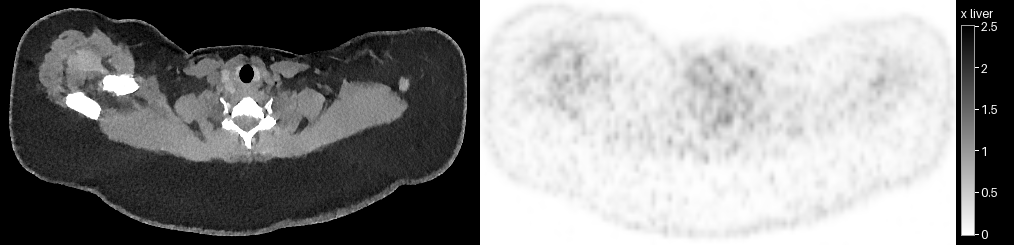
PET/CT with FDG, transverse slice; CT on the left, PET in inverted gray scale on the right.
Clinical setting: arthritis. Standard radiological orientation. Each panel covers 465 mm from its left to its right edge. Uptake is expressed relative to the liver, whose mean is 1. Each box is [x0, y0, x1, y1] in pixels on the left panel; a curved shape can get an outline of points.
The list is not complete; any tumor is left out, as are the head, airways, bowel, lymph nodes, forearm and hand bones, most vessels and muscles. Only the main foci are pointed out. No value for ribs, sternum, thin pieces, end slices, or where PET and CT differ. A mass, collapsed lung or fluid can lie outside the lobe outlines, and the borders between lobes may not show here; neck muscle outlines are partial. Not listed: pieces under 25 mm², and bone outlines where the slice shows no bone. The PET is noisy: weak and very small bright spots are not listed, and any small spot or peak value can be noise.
The slice passes through the lower neck.
The right thyroid lobe is at [222, 70, 235, 93]. Left deep back muscles (part), [255, 132, 278, 154], mean uptake 0.2 times the liver's. The right deep back muscles (part) are at [215, 132, 238, 154], mean uptake 0.2 times the liver's. The right clavicle is at [104, 76, 141, 93], mean uptake 0.4 times the liver's. Right humerus: [71, 56, 89, 73]. The right scapula is at [68, 93, 101, 123], mean uptake 0.6 times the liver's. The cervical vertebrae (parts of two levels) are at [233, 97, 272, 116] and [222, 99, 230, 110] and [263, 117, 273, 123] and outline 274,120 275,124 270,129 260,129 253,134 250,139 250,155 246,153 245,139 235,130 222,127 222,122 225,124 230,122 245,133 250,133 259,126 260,122 268,124, mean uptake 0.6 times the liver's.